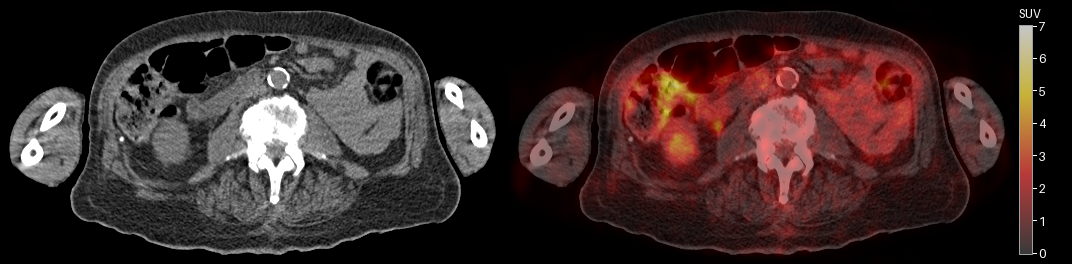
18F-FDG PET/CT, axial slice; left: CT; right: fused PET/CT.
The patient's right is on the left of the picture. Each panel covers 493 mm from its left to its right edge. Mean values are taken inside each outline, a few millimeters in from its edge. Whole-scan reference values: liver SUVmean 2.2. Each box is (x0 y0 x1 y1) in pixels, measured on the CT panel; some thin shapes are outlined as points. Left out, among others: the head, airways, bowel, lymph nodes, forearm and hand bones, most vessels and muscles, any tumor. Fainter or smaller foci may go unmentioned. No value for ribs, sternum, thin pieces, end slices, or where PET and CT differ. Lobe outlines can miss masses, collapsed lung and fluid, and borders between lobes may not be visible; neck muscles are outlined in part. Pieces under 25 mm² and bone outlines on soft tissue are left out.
Abdomen.
[{"structure": "right kidney", "location": "(152 120 188 162)", "uptake": "SUVmean 3.0, above the liver"}, {"structure": "aorta", "location": "(267 68 288 88)", "uptake": "SUVmean 2.0, similar to the liver"}, {"structure": "inferior vena cava", "location": "(250 85 266 93)"}, {"structure": "left deep back muscles", "location": "(282 169 349 221)", "uptake": "SUVmean 0.8"}, {"structure": "right deep back muscles", "location": "(199 169 266 219)", "uptake": "SUVmean 0.8"}, {"structure": "left psoas", "location": "(307 112 338 154)", "uptake": "SUVmean 0.9"}, {"structure": "right psoas", "location": "(207 111 238 161)", "uptake": "SUVmean 0.8"}, {"structure": "vertebrae (parts of two levels)", "location": "(227 96 303 173) and (312 152 325 158) and outline 262,155 272,163 273,168 277,168 286,157 292,162 292,167 281,174 278,199 275,202 270,201 272,183 269,171 258,165", "uptake": "SUVmean 1.5"}]
Increased uptake in or close to the right kidney lies at (166 138 171 142); peak SUV 4.3 in this picture.
There is increased uptake outside the named organs at (152 76 174 100) and (177 93 185 100) (brightest of these: peak SUV 5.9 in this picture). Uptake is also increased at (153 106 160 122) (peak SUV 4.9 in this picture).